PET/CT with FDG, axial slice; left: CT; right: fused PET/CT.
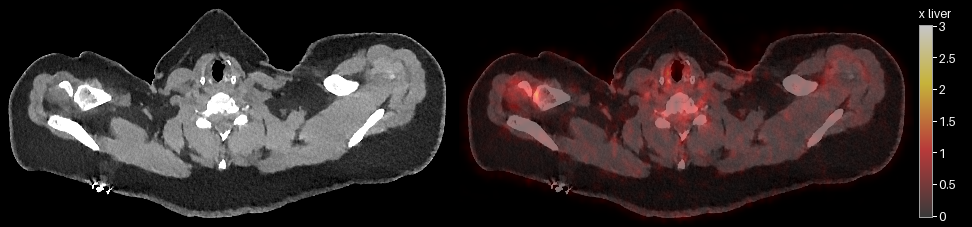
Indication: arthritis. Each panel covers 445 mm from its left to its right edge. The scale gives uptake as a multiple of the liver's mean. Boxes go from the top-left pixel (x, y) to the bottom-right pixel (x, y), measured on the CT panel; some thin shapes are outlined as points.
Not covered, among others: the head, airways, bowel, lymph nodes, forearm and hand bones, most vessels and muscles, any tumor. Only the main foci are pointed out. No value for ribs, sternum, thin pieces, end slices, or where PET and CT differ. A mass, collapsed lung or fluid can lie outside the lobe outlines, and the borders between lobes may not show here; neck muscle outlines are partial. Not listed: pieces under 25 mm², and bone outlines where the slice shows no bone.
The slice passes through the lower neck.
The left deep back muscles (part) are at (230, 128) to (257, 160), mean uptake 0.3 times the liver's. The right deep back muscles (part) are at (189, 131) to (217, 159), mean uptake 0.2 times the liver's. The left clavicle is at (322, 76) to (359, 95), mean uptake 0.3 times the liver's. Right clavicle (75, 87) to (113, 109): mean uptake 0.4 times the liver's. Left humerus: (382, 65) to (401, 87). The left scapula is at outline (377, 110) (384, 110) (381, 118) (353, 147) (348, 147) (349, 140) (365, 124) (369, 116). The right scapula is at outline (56, 111) (77, 122) (94, 140) (100, 152) (95, 152) (77, 136) (51, 124) (51, 117) and (53, 82) to (74, 105), mean uptake 0.5 times the liver's. Cervical vertebrae (parts of three levels), (214, 94) to (227, 98) and (204, 97) to (236, 115) and (234, 116) to (249, 124) and (196, 119) to (209, 125) and (219, 128) to (232, 141) and (219, 159) to (226, 168), mean uptake 0.7 times the liver's.